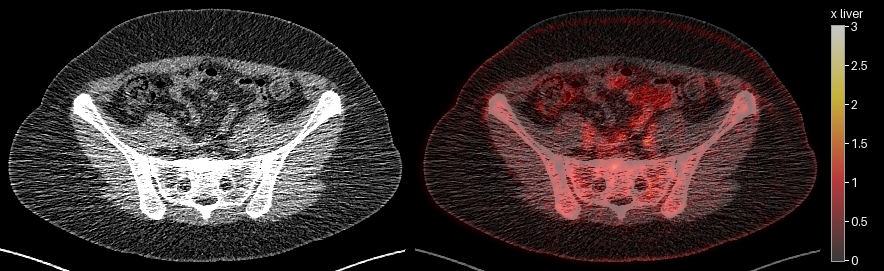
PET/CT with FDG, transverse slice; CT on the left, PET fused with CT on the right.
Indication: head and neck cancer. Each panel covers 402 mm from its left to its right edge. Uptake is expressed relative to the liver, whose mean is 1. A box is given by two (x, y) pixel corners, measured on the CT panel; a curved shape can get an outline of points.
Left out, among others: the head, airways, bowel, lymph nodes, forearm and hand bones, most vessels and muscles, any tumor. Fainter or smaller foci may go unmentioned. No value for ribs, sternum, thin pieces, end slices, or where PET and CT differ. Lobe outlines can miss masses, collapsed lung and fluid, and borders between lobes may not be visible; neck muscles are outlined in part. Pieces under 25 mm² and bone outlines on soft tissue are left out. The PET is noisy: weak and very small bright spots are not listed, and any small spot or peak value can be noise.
Pelvis.
[{"structure": "right iliac artery", "location": "(171, 119)-(177, 128)"}, {"structure": "left iliac vein", "location": "(228, 132)-(247, 152)", "uptake": "mean uptake 0.9 times the liver's"}, {"structure": "right iliac vein", "location": "(171, 129)-(180, 144)"}, {"structure": "left deep back muscles", "location": "(214, 210)-(236, 222)"}, {"structure": "right deep back muscles", "location": "(172, 206)-(200, 224)", "uptake": "mean uptake 0.4 times the liver's"}, {"structure": "left gluteus maximus", "location": "(272, 182)-(322, 215)", "uptake": "mean uptake 0.3 times the liver's"}, {"structure": "right gluteus maximus", "location": "(100, 188)-(136, 213)"}, {"structure": "left gluteus medius", "location": "(277, 116)-(341, 192)", "uptake": "mean uptake 0.3 times the liver's"}, {"structure": "right gluteus medius", "location": "(72, 119)-(136, 196)", "uptake": "mean uptake 0.3 times the liver's"}, {"structure": "left iliopsoas", "location": "(238, 99)-(318, 148)", "uptake": "mean uptake 0.3 times the liver's"}, {"structure": "right iliopsoas", "location": "(103, 112)-(173, 152)", "uptake": "mean uptake 0.3 times the liver's"}, {"structure": "left ilium", "location": "outline (327, 89) (337, 93) (341, 110) (315, 127) (287, 154) (273, 183) (270, 206) (253, 218) (246, 209) (262, 180) (261, 157) (299, 133)", "uptake": "mean uptake 0.7 times the liver's"}, {"structure": "right ilium", "location": "outline (82, 92) (90, 95) (99, 115) (120, 140) (149, 158) (151, 184) (165, 208) (159, 219) (140, 209) (138, 186) (122, 152) (96, 127) (74, 113) (74, 100)", "uptake": "mean uptake 0.7 times the liver's"}, {"structure": "sacrum", "location": "(150, 157)-(260, 219)", "uptake": "mean uptake 0.8 times the liver's"}]